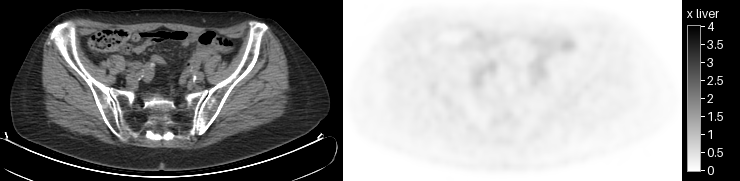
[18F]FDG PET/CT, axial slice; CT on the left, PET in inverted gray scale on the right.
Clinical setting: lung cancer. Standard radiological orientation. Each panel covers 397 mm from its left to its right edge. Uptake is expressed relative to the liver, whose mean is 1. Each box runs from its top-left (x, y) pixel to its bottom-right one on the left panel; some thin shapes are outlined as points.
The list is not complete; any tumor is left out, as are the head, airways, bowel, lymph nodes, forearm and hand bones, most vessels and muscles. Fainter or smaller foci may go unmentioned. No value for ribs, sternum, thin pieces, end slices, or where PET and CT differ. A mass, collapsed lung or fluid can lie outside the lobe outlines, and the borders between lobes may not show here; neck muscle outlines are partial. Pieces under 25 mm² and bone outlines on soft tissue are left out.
Pelvis.
On this slice:
Left iliac artery: (197, 63) to (203, 69)
Right iliac artery: (125, 66) to (140, 73)
Left iliac vein: (194, 71) to (203, 81)
Right iliac vein: (126, 72) to (135, 80)
Left paraspinal muscles: (171, 140) to (185, 147)
Right paraspinal muscles: (133, 135) to (154, 146)
Left gluteus maximus: outline (274, 100) (283, 102) (283, 110) (278, 116) (214, 143) (199, 144) (223, 121) (253, 111); about 0.2 x liver
Right gluteus maximus: outline (47, 98) (101, 124) (109, 133) (111, 142) (54, 120) (45, 108); about 0.3 x liver
Left gluteus medius: outline (271, 43) (278, 45) (285, 64) (285, 82) (282, 89) (222, 116) (221, 112) (226, 104) (265, 69) (269, 62); about 0.3 x liver
Right gluteus medius: (42, 51) to (97, 115); about 0.3 x liver
Left gluteus minimus: outline (263, 44) (266, 48) (264, 65) (249, 81) (235, 89) (239, 81) (254, 65)
Right gluteus minimus: (57, 53) to (84, 84)
Left iliopsoas muscle: (203, 47) to (244, 83); about 0.2 x liver
Right iliopsoas muscle: (78, 50) to (125, 84); about 0.3 x liver
Left iliac bone: outline (253, 22) (266, 26) (259, 42) (255, 63) (228, 93) (212, 122) (199, 134) (196, 124) (207, 96) (205, 92) (227, 79) (239, 67) (248, 47) (250, 24); about 0.3 x liver
Right iliac bone: outline (68, 22) (74, 29) (74, 45) (80, 63) (94, 79) (110, 90) (109, 95) (115, 105) (120, 126) (120, 137) (106, 124) (91, 88) (65, 59) (52, 38) (54, 29); about 0.4 x liver
Sacrum: (111, 90) to (204, 138) and (146, 129) to (174, 139); about 0.3 x liver